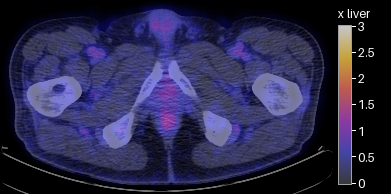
[18F]FDG PET/CT, axial slice; PET fused with CT.
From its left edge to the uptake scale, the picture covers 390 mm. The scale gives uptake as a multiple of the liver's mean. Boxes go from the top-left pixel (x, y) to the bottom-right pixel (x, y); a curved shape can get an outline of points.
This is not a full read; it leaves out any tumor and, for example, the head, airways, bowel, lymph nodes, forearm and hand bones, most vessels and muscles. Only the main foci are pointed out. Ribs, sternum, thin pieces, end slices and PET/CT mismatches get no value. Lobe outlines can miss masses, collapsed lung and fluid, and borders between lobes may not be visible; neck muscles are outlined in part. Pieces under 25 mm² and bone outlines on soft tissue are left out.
Pelvis.
[{"structure": "left gluteus maximus", "location": "(193, 120) to (297, 166)", "uptake": "mean uptake 0.3 times the liver's"}, {"structure": "right gluteus maximus", "location": "(35, 121) to (145, 168)", "uptake": "mean uptake 0.3 times the liver's"}, {"structure": "left iliopsoas", "location": "(246, 60) to (266, 76)", "uptake": "mean uptake 0.3 times the liver's"}, {"structure": "right iliopsoas", "location": "(67, 59) to (87, 78)", "uptake": "mean uptake 0.3 times the liver's"}, {"structure": "left ischium", "location": "(203, 111) to (230, 145)", "uptake": "mean uptake 0.4 times the liver's"}, {"structure": "left pubic bone", "location": "(168, 61) to (195, 99)", "uptake": "mean uptake 0.5 times the liver's"}, {"structure": "right ischium and pubic bone", "location": "outline (156, 63) (160, 66) (161, 76) (149, 94) (133, 109) (129, 139) (119, 147) (110, 146) (103, 136) (104, 128) (131, 111) (144, 81)", "uptake": "mean uptake 0.5 times the liver's"}, {"structure": "left femur", "location": "(252, 73) to (302, 115)", "uptake": "mean uptake 0.4 times the liver's"}, {"structure": "right femur", "location": "(27, 76) to (81, 116)", "uptake": "mean uptake 0.4 times the liver's"}]